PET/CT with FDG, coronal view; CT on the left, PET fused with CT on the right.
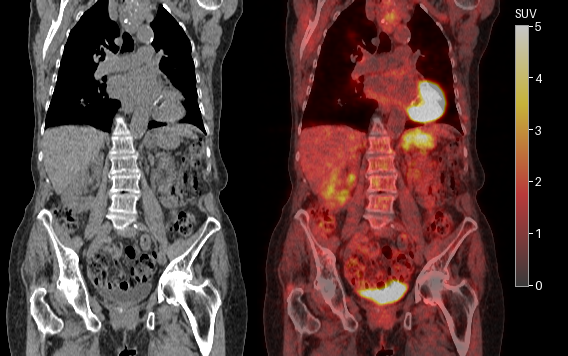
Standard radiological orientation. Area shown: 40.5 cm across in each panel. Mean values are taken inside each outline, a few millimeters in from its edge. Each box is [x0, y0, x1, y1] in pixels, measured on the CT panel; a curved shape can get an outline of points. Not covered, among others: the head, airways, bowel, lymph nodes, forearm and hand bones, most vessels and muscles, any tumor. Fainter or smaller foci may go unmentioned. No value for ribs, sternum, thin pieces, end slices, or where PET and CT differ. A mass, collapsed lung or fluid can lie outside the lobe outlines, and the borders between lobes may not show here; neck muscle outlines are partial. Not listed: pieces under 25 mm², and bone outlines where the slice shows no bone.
The plane lies in the middle of the trunk.
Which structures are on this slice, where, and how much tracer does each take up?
Outlined structures:
- Right adrenal gland: [101, 142, 103, 147]
- Urinary bladder: [111, 283, 150, 304]; peak above SUV 5, the top of the scale
- Left kidney: [155, 171, 161, 177]
- Right kidney: [61, 172, 90, 211] and [94, 154, 102, 162]; SUVmean 2.3, above the liver
- Liver: [43, 126, 102, 194]; SUVmean 1.7
- Left lower lobe: [179, 112, 204, 132] and [148, 120, 164, 126]
- Right lower lobe: [45, 71, 119, 130]; SUVmean 0.4, well below the liver
- Right middle lobe: [80, 73, 96, 85]
- Left upper lobe: [150, 6, 199, 113]; SUVmean 0.5, well below the liver
- Right upper lobe: [59, 0, 118, 72]; SUVmean 0.4, well below the liver
- Pancreas: [160, 152, 173, 166]; SUVmean 1.7, similar to the liver
- Spleen: [172, 126, 196, 138]; SUVmean 1.5, similar to the liver
- Stomach: [146, 127, 179, 149]; SUVmean 3.6 away from the focus, well above the liver
- Myocardium: [151, 86, 183, 121]; above SUV 5, the top of the scale
- Left atrium: [110, 71, 159, 106]; SUVmean 1.3, below the liver
- Left ventricle: [154, 94, 173, 111]; SUVmean 3.6, well above the liver
- Aorta: [130, 107, 147, 136] and [137, 26, 152, 40]; SUVmean 1.0, below the liver
- Left iliac artery: [134, 221, 147, 229] and [159, 245, 163, 252]
- Left iliac vein: [121, 225, 136, 237] and [158, 253, 165, 263]; SUVmean 1.2, below the liver
- Right iliac vein: outline 105,221 110,223 111,228 101,240 94,254 87,258 87,249 99,227; SUVmean 1.4, below the liver
- Portal and splenic vein: [156, 152, 159, 155]
- Pulmonary artery: [99, 47, 151, 74]; SUVmean 1.0, below the liver
- Left gluteus medius: [208, 232, 225, 276]; SUVmean 0.9
- Right gluteus medius: [24, 221, 47, 289]; SUVmean 0.8
- Left gluteus minimus: [193, 242, 207, 278]; SUVmean 0.6
- Right gluteus minimus: [49, 242, 58, 286]; SUVmean 0.8
- Left iliopsoas: outline 143,176 158,204 168,244 171,244 177,238 190,236 203,225 197,239 188,248 180,252 178,256 169,258 152,237 144,222 143,189 141,184; SUVmean 1.1
- Right psoas: [85, 163, 107, 237]; SUVmean 1.2
- Right iliopsoas: [54, 219, 81, 248]; SUVmean 1.4
- Left ilium and acetabulum: outline 211,215 218,221 220,228 210,233 200,245 190,262 190,278 188,280 186,278 172,278 169,280 162,290 169,303 165,297 159,303 159,281 165,268 171,260 181,255 198,239 207,217; SUVmean 1.0
- Left inferior pubic (ischiopubic) ramus and ischium: [146, 311, 153, 329]
- Right ilium, acetabulum and ischium: outline 42,208 48,210 51,214 51,228 56,237 62,244 70,247 77,257 77,269 79,278 86,290 88,308 100,322 98,331 90,331 85,327 84,320 79,314 76,314 73,305 68,303 64,292 59,288 59,257 48,230 43,221 38,218; SUVmean 0.8
- Left femur: [163, 275, 220, 355]; SUVmean 0.6
- Right femur: [30, 287, 62, 336] and [57, 287, 70, 295]; SUVmean 0.5
- Left humerus: [197, 0, 222, 10]; SUVmean 0.4
- Right scapula: outline 60,0 68,1 62,9 59,25 43,55 43,47 49,28 52,21 57,20
- Vertebrae (parts of six levels): [113, 118, 129, 134] and [109, 137, 133, 153] and [110, 156, 138, 173] and [110, 174, 139, 192] and [109, 195, 137, 213] and [106, 215, 133, 228]; SUVmean 2.0
- Right ribs: [76, 11, 82, 20] and [66, 30, 70, 36] and [60, 45, 63, 53] and [55, 60, 59, 66] and [52, 73, 55, 81] and [50, 86, 53, 95] and [45, 101, 49, 110] and [40, 122, 44, 134] and [38, 150, 41, 158]
- Left ribs: [162, 4, 169, 12] and [179, 22, 185, 31] and [191, 41, 193, 50] and [193, 58, 196, 66] and [195, 75, 198, 81] and [197, 88, 200, 96] and [199, 103, 203, 113] and [204, 124, 207, 134] and [207, 146, 208, 156] and [207, 165, 209, 170]
Focal uptake over the stomach, at [149, 135, 153, 141]: peak SUV 4.5 in this picture.